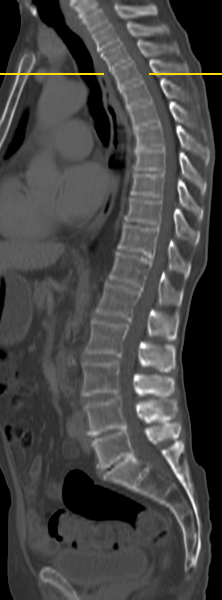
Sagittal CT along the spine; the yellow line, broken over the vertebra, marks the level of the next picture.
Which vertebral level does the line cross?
The line runs through the body of T4.
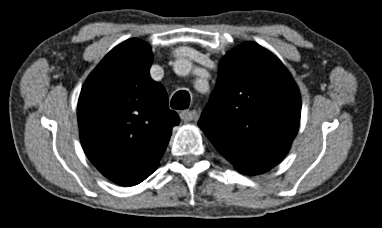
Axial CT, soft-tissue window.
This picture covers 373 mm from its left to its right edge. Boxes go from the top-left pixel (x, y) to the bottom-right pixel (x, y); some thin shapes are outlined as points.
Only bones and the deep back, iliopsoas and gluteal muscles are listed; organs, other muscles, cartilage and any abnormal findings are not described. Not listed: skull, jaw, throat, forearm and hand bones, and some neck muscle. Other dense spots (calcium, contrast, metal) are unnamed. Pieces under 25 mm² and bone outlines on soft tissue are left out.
Labeled structures:
- T4: (172, 125) to (203, 154) and outline (204, 161) (208, 161) (208, 167) (197, 174) (192, 189) (192, 204) (190, 202) (192, 195) (186, 178) (179, 171) (170, 168) (183, 166) (189, 169) (202, 165)
- Part of T5: (153, 175) to (171, 188) and (210, 171) to (226, 182) and (170, 161) to (182, 167)
- Left rib 2: (255, 38) to (285, 64)
- Left rib 3: (300, 105) to (306, 131)
- Left rib 4: (277, 155) to (294, 174)
- Left rib 5: (224, 170) to (252, 184)
- Right rib 2: (109, 35) to (128, 50)
- Right rib 3: (72, 85) to (80, 110)
- Right rib 4: (75, 141) to (88, 167)
- Right rib 5: outline (168, 162) (168, 168) (153, 185) (137, 193) (118, 196) (100, 184) (103, 181) (118, 188) (131, 188) (139, 185)
- Sternum: (154, 28) to (219, 46)
- Left scapula: outline (335, 120) (337, 125) (326, 135) (325, 149) (317, 163) (300, 181) (293, 194) (282, 194) (281, 192) (294, 187) (320, 154) (323, 147) (323, 123)
- Right scapula: outline (43, 117) (56, 123) (55, 147) (58, 155) (77, 176) (80, 183) (94, 193) (93, 195) (86, 194) (76, 178) (56, 156) (53, 149) (53, 136) (51, 131) (42, 124)
- Left paraspinal muscles: (198, 177) to (228, 199)
- Right paraspinal muscles: (158, 177) to (186, 201)